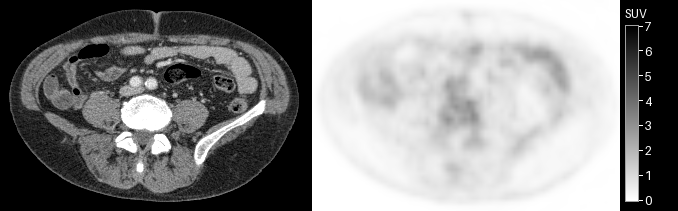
FDG PET/CT, transverse slice; CT on the left, PET in inverted gray scale on the right.
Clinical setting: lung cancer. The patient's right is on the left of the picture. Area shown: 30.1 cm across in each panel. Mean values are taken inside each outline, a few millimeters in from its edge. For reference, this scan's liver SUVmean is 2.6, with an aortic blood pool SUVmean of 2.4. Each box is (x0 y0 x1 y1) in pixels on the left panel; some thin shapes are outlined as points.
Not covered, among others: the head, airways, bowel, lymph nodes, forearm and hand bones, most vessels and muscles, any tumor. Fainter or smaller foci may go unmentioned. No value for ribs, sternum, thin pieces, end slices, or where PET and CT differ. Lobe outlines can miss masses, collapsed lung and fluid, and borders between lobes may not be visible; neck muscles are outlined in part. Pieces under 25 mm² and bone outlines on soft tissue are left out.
Lower abdomen, at the iliac crests.
The left common iliac artery is at (145 77 156 89). Right common iliac artery at (129 76 141 86). Left common iliac vein: (136 88 142 92). The right common iliac vein is at (123 87 132 95). Left deep back muscles, (148 150 193 190), SUVmean 0.7. Right deep back muscles, (80 139 133 186), SUVmean 0.6. Left gluteus medius: (216 127 249 147). Left psoas, (174 100 205 129), SUVmean 0.7. The right psoas is at (83 93 119 126), SUVmean 0.7. Left ilium, outline 261,100 265,102 262,112 223,133 208,148 200,164 196,163 194,152 200,140 252,110, SUVmean 1.4. Vertebrae (parts of two levels) (122 94 170 129) and (116 131 129 141) and (154 134 170 149) and (118 138 135 152) and (153 142 165 153): SUVmean 2.1.